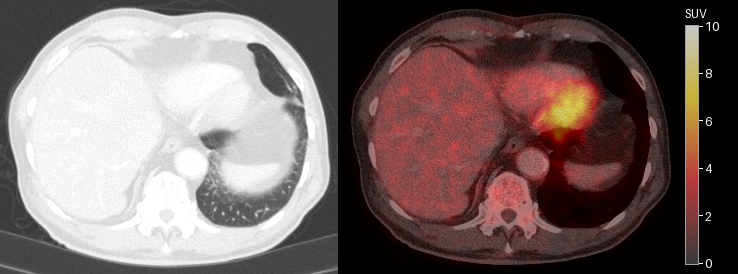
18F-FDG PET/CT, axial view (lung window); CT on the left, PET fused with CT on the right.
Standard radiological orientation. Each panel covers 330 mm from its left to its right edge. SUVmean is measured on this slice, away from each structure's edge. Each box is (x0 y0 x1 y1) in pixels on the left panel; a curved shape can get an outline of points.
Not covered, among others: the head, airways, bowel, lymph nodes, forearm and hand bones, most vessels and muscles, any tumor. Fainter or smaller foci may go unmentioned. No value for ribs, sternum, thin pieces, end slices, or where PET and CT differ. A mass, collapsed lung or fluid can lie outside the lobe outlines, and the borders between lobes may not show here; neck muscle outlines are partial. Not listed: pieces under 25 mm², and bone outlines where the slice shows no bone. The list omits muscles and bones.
Lower chest and upper abdomen.
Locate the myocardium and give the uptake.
At (197 75 254 128); SUVmean 6.4, well above the liver.
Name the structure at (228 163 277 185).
Spleen.
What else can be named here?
Left lower lobe: outline 285,101 302,104 307,126 302,171 290,199 273,216 257,225 225,226 211,222 198,208 195,195 206,173 222,173 225,183 234,189 261,192 276,184 288,171 295,127 291,118 282,111 and (200 129 237 147); SUVmean 0.7, well below the liver
Left upper lobe: (248 43 302 103); SUVmean 0.3, well below the liver
Inferior vena cava: (131 121 162 157); SUVmean 1.8, similar to the liver
Right ventricle: (157 61 237 112); SUVmean 2.5, above the liver
Aorta: (175 149 205 177); SUVmean 1.6, below the liver
Liver: (32 47 159 219); SUVmean 2.0